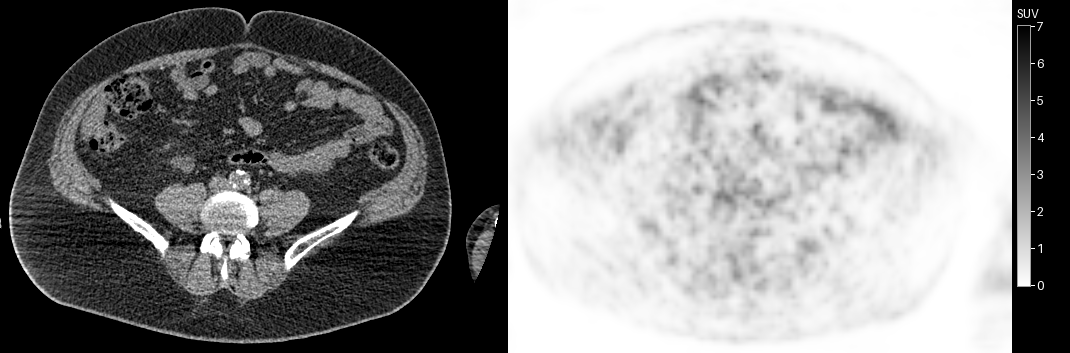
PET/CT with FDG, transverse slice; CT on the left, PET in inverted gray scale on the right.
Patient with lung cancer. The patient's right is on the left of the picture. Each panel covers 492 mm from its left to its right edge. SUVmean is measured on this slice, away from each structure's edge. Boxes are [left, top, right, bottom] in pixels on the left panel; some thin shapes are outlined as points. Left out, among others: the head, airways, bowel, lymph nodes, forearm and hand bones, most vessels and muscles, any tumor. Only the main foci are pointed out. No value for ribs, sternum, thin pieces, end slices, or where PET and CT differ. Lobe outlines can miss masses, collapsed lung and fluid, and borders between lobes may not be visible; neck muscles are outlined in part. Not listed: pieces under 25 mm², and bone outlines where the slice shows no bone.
Lower abdomen, at the iliac crests.
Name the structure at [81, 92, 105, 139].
Liver.
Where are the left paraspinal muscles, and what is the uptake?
At [233, 257, 282, 297]; mean SUV 1.3.
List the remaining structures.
Right iliac bone: outline 108,199 154,229 167,244 165,254 162,255 151,240 119,216; mean SUV 1.5
Right psoas muscle: [156, 184, 205, 228]; mean SUV 1.3
Right paraspinal muscles: [167, 246, 219, 293]; mean SUV 1.2
Right common iliac artery: [230, 173, 239, 185]
Left iliac bone: outline 356,210 357,214 349,224 312,246 286,268 285,255 300,238; mean SUV 1.5
Left common iliac artery: [241, 175, 249, 186]
IVC: [212, 178, 217, 183]
Vertebrae (parts of two levels): outline 227,192 239,193 251,200 257,212 257,222 254,225 250,225 249,213 242,203 232,199 213,200 216,195 and [200, 232, 215, 251] and [236, 234, 249, 259] and [209, 240, 220, 256] and [230, 241, 242, 257] and [221, 263, 226, 277]
Left psoas muscle: [260, 189, 306, 231]; mean SUV 1.2